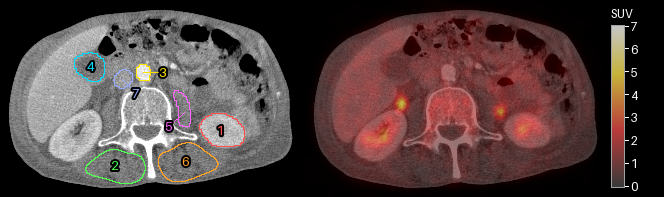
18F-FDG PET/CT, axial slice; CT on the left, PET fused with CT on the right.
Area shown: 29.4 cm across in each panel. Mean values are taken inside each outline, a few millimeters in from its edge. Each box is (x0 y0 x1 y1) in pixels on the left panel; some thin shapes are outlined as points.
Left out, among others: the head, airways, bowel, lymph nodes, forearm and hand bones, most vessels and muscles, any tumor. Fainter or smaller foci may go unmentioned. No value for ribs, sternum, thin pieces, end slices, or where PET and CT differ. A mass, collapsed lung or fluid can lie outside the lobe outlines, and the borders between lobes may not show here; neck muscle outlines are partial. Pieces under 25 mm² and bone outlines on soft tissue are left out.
Abdomen.
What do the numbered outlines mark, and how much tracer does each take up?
1: left kidney, SUVmean 2.0
2: right deep back muscles, SUVmean 0.6
3: aorta
4: gallbladder, SUVmean 1.0
5: left psoas, SUVmean 0.8
6: left deep back muscles, SUVmean 0.6
7: inferior vena cava, SUVmean 1.3
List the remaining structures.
Right kidney: (50 110 101 160); SUVmean 2.0
Liver: (27 26 107 142); SUVmean 1.3
Pancreas: (122 59 127 65)
Right psoas: (102 99 115 132); SUVmean 0.7
Vertebra: outline 139,87 155,87 163,92 169,101 172,125 197,136 193,140 176,137 170,146 153,143 150,149 153,177 148,177 147,150 141,143 134,142 130,151 120,143 99,145 99,141 110,138 121,129 122,101 128,92; SUVmean 1.8
Increased uptake in or close to the right kidney lies at (93 99 99 107); peak SUV 5.6 in this picture.